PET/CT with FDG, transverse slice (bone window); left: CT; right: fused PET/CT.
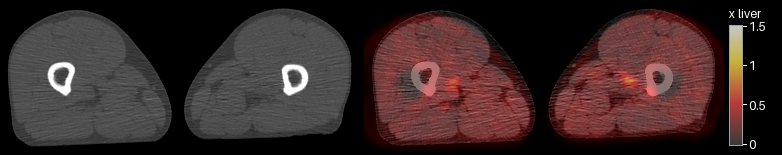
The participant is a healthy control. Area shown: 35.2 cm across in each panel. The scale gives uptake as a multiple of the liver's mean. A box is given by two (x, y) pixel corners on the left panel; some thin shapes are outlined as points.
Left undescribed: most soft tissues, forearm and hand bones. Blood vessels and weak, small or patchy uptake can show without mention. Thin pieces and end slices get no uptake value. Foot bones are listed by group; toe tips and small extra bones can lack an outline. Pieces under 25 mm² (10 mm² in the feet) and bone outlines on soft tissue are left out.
Thighs.
On this slice:
- Left femur: (281, 63)-(308, 96); mean uptake 0.2 times the liver's
- Right femur: (47, 61)-(75, 96); mean uptake 0.2 times the liver's